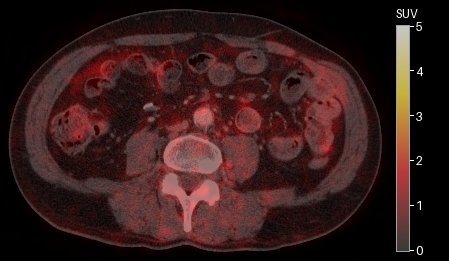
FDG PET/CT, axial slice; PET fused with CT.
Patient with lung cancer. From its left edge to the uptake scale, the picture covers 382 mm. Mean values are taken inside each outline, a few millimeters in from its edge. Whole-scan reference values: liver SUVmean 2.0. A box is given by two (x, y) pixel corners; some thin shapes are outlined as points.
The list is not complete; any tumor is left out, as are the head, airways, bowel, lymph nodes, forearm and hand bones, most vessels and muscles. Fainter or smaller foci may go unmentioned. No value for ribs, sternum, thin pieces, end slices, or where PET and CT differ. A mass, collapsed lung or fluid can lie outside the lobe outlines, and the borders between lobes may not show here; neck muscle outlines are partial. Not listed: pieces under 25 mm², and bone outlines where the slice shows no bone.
Abdomen.
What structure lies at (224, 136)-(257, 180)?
Left psoas, SUVmean 0.8.
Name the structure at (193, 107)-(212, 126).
Aorta, SUVmean 1.2, below the liver.
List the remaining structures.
Vertebrae (parts of two levels): (164, 135)-(221, 172) and (164, 175)-(175, 186) and outline (173, 179) (187, 196) (197, 192) (202, 185) (206, 185) (213, 196) (212, 204) (202, 198) (193, 205) (189, 231) (184, 229) (184, 207) (178, 196) (164, 192) (165, 185) and (205, 181)-(218, 200); SUVmean 0.8
Right psoas: (127, 131)-(160, 172); SUVmean 0.6
Left deep back muscles: (196, 195)-(261, 240); SUVmean 0.7
Inferior vena cava: (173, 122)-(187, 129)
Right deep back muscles: (111, 187)-(180, 235); SUVmean 0.6